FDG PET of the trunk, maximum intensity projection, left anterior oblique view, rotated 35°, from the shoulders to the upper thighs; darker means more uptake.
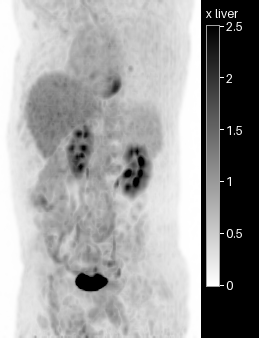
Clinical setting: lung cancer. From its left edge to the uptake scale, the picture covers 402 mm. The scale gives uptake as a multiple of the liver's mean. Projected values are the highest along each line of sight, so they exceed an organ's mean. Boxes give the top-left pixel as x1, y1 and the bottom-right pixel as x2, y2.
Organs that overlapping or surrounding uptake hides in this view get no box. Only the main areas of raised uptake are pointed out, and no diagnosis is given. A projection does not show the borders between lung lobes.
Visible uptake, head to foot:
Liver: x1=23 y1=73 x2=105 y2=165; around 1.1 on the scale as projected
Spleen: x1=109 y1=102 x2=163 y2=178; around 0.8 on the scale as projected
Right kidney: x1=62 y1=121 x2=97 y2=188; peak above the display maximum of 2.5 x liver
Left kidney: x1=113 y1=142 x2=152 y2=203; peak above the display maximum of 2.5 x liver
Bladder: x1=73 y1=269 x2=112 y2=293; peak above the display maximum of 2.5 x liver